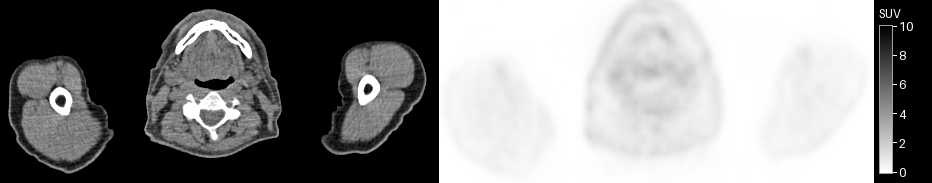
[18F]FDG PET/CT, axial view; CT on the left, PET in inverted gray scale on the right.
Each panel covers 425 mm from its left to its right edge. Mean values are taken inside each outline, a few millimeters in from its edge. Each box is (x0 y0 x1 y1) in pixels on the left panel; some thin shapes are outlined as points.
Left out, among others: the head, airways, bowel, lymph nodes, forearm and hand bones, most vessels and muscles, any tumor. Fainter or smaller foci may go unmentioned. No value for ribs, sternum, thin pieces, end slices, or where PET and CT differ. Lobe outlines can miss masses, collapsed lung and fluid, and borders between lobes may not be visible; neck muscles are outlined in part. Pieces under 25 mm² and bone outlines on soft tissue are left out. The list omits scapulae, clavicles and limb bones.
Level of the middle cervical spine.
Cervical vertebra outline 211,92 216,92 229,109 232,101 239,103 233,106 239,116 218,126 214,130 216,139 212,139 196,119 183,113 183,106 189,102 188,95 197,104: SUVmean about 1.5.